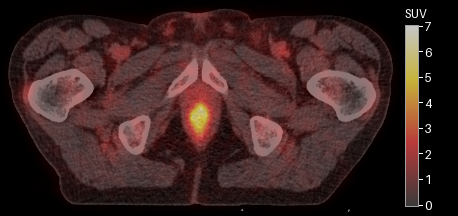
PET/CT with FDG, transverse slice; PET fused with CT.
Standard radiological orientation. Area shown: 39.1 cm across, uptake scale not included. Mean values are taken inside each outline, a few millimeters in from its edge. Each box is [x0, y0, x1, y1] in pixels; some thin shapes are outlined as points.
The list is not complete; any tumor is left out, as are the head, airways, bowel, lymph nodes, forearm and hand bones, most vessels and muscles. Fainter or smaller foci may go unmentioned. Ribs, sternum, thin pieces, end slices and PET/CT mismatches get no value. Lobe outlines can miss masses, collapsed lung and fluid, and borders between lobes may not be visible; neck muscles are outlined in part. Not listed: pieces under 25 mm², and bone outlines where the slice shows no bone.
Pelvic level.
The left gluteus maximus is at [220, 125, 353, 187], SUVmean about 0.5. The right gluteus maximus is at [49, 125, 175, 186], SUVmean about 0.5. Left iliopsoas, [299, 48, 325, 69], SUVmean about 0.9. Right iliopsoas, [77, 51, 101, 73], SUVmean about 0.7. The left ischium is at [249, 116, 282, 155], SUVmean about 1.0. Left pubic bone, [202, 57, 228, 96], SUVmean about 1.3. The right ischium is at [119, 116, 150, 153], SUVmean about 1.1. Right pubic bone [165, 59, 196, 99]: SUVmean about 1.2. The left femur is at [306, 70, 375, 121], SUVmean about 0.6. The right femur is at [28, 69, 93, 122], SUVmean about 0.7.
There is also increased uptake at [190, 104, 207, 131] (peak SUV 6.2 in this picture), outside the named organs.